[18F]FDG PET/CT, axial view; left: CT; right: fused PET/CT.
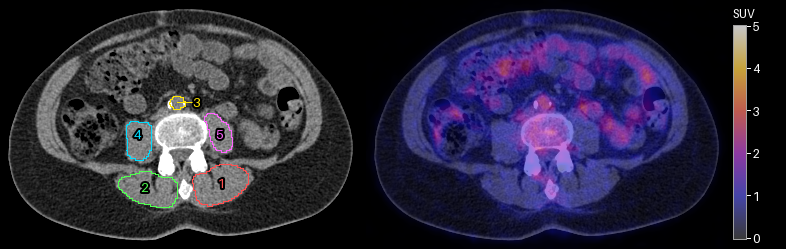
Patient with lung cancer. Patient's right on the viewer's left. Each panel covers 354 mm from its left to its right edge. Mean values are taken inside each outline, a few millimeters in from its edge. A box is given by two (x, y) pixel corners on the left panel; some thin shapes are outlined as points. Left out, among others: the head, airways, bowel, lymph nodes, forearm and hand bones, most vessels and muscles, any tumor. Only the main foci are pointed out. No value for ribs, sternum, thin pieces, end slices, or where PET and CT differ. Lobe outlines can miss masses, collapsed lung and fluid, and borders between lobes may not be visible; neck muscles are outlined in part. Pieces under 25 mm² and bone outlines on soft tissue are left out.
Abdominal level.
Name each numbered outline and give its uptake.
1: left deep back muscles, SUVmean about 0.7
2: right deep back muscles, SUVmean about 0.7
3: aorta
4: right psoas, SUVmean about 0.9
5: left psoas, SUVmean about 0.8
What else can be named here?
Vertebrae (parts of two levels): (155, 113)-(206, 173) and (192, 161)-(200, 172) and (164, 162)-(172, 173) and (179, 181)-(191, 198); SUVmean about 1.9